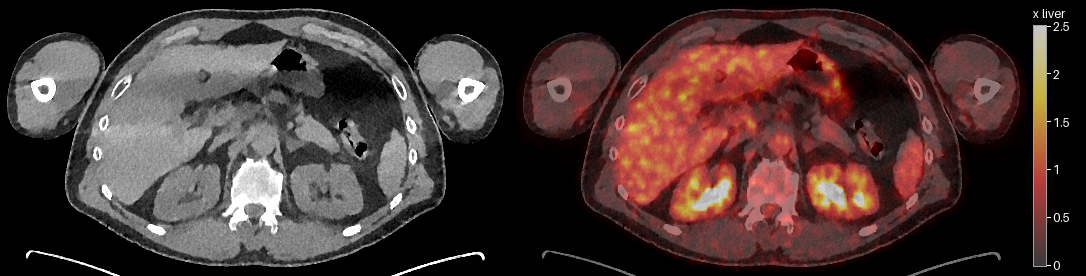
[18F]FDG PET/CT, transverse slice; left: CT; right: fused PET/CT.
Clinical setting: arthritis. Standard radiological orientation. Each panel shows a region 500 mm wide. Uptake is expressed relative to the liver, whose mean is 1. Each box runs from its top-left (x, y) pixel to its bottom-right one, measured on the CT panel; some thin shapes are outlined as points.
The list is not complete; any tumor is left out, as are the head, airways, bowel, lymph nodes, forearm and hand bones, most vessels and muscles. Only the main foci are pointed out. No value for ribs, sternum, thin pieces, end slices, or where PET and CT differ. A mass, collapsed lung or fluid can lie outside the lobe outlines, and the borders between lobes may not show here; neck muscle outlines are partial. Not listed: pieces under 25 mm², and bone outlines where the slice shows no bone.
Abdomen.
Structures:
- Left adrenal: (287, 136) to (304, 151)
- Left kidney: (290, 162) to (363, 217); about 1.5 x liver
- Right kidney: (153, 165) to (220, 220); about 1.6 x liver
- Liver: (103, 41) to (283, 203); here 1.0 times the whole liver's mean
- Pancreas: outline (270, 89) (283, 90) (305, 112) (317, 118) (337, 139) (338, 151) (330, 151) (305, 138) (291, 106) (259, 98) (259, 93); about 0.5 x liver
- Spleen: (379, 135) to (406, 195); about 0.8 x liver
- Stomach with its contents: (249, 46) to (321, 95); about 0.6 x liver
- Aorta: (250, 127) to (275, 154); about 0.8 x liver
- IVC: (213, 130) to (235, 144)
- Portal or splenic vein: (210, 107) to (238, 124) and (295, 127) to (304, 138); about 0.8 x liver
- Left paraspinal muscles: (261, 225) to (334, 255); about 0.3 x liver
- Right paraspinal muscles: (174, 224) to (248, 255); about 0.3 x liver
- Left humerus: (457, 76) to (484, 101); about 0.2 x liver
- Right humerus: (30, 76) to (56, 101); about 0.2 x liver
- Vertebra: (227, 161) to (280, 232); about 0.6 x liver
- Right ribs: (112, 77) to (130, 98) and (100, 116) to (108, 129) and (94, 148) to (100, 159) and (101, 185) to (111, 198) and (223, 205) to (233, 215) and (147, 224) to (165, 233)
- Left ribs: (392, 76) to (405, 99) and (406, 117) to (414, 133) and (409, 150) to (416, 164) and (391, 194) to (400, 209) and (343, 225) to (360, 235)
On PET there is increased uptake at (301, 181) to (329, 207) and (337, 193) to (348, 206), in or next to the left kidney (highest among them: peak above the display maximum of 2.5 x liver). Increased uptake in or close to the right kidney lies at (175, 180) to (213, 210); peak above the display maximum of 2.5 x liver.